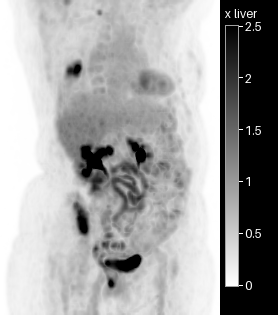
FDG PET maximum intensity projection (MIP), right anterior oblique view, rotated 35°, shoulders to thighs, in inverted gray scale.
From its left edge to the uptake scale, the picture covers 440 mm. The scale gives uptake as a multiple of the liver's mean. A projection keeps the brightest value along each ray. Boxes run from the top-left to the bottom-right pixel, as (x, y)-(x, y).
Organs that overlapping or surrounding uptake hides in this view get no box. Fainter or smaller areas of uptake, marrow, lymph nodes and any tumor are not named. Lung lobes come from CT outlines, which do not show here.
Organs that stand out:
- Liver: (55, 89)-(172, 173); projected value about 1.1 x the liver's mean
- Left kidney: (120, 132)-(158, 180); peak above 2.5 times the liver's mean, the top of the scale
- Right kidney: (71, 139)-(106, 185); peak above 2.5 times the liver's mean, the top of the scale
- Urinary bladder: (102, 252)-(145, 275); peak above 2.5 times the liver's mean, the top of the scale
Focal uptake over the liver, at (93, 145)-(114, 159): peak above 2.5 times the liver's mean, the top of the scale. There is a focus of increased uptake in the chest, right of the midline (peak above 2.5 times the liver's mean, the top of the scale), at (65, 62)-(82, 78). Focal uptake over the right hip bone, at (76, 209)-(88, 235): peak above 2.5 times the liver's mean, the top of the scale.
Further increased uptake at (91, 177)-(103, 190) and (107, 279)-(115, 288) (highest among them: peak above 2.5 times the liver's mean, the top of the scale) lies outside the named organs, though on this projection it may overlap them. There is also increased uptake at (90, 173)-(91, 175) on this projection (peak uptake 2.1 times the liver's mean).